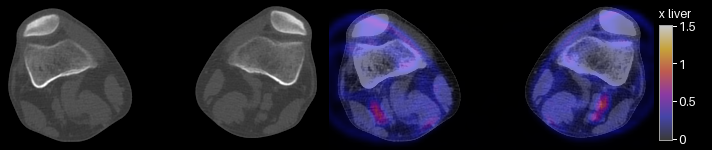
[18F]FDG PET/CT, axial view (bone window); left: CT; right: fused PET/CT.
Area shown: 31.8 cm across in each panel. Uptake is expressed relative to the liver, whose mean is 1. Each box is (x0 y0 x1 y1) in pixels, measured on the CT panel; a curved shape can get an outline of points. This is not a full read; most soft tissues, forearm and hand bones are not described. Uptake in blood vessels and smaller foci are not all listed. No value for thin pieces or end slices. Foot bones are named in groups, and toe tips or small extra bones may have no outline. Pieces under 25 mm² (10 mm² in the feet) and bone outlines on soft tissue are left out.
At or near the knees.
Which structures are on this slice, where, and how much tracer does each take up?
Left femur (229 35 304 85): mean uptake 0.1 times the liver's. Right femur, (24 39 96 88), mean uptake 0.2 times the liver's. The left patella is at (270 10 306 35), mean uptake 0.2 times the liver's. The right patella is at (23 14 59 36), mean uptake 0.4 times the liver's.